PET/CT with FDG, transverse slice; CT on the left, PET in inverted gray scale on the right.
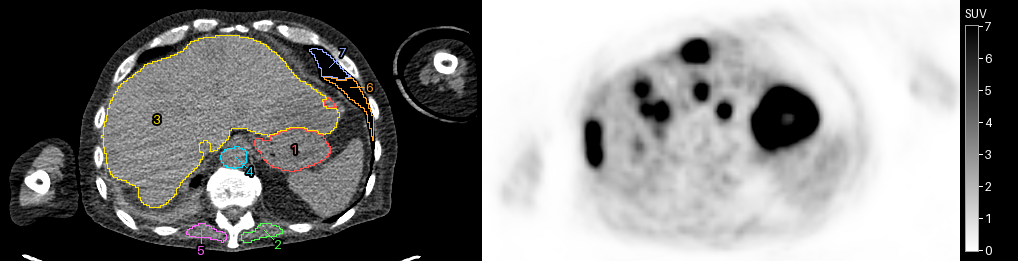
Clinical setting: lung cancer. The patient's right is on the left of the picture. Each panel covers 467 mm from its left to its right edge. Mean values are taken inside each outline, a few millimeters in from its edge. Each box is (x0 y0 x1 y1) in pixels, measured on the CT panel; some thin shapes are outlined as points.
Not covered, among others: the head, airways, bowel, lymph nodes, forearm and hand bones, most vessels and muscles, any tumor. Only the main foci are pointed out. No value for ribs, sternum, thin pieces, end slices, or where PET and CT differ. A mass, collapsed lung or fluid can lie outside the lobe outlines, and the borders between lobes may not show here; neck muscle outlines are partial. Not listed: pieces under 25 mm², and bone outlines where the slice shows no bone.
Level of the lung bases and upper abdomen.
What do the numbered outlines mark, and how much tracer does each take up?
1: stomach, SUVmean 5.4; in or next to it: peak above SUV 7, the top of the scale
2: left deep back muscles, SUVmean 1.6
3: liver, SUVmean 3.7 outside the foci
4: aorta, SUVmean 1.9
5: right deep back muscles, SUVmean 1.6
6: left lower lobe
7: left upper lobe
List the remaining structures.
Spleen: (287 138 363 216); SUVmean 1.9
Inferior vena cava: (200 141 209 153)
Left humerus: (434 53 456 81); SUVmean 0.8
Right humerus: (25 170 49 193); SUVmean 0.9
Vertebrae (parts of two levels): (207 169 260 208) and (215 211 226 222) and (241 212 253 225) and (220 223 251 247)
Right ribs: (115 55 132 80) and (95 108 103 127) and (95 148 102 165) and (97 177 105 197) and (117 209 136 228) and (154 228 174 234)
Left ribs: (337 53 357 76) and (369 97 377 116) and (375 141 380 159) and (366 175 374 194) and (334 208 354 225) and (290 225 311 231)
A focus of increased uptake lies in the liver, at (102 117 121 168); peak above SUV 7, the top of the scale. A focus of increased uptake lies in the liver, at (194 38 230 64); peak above SUV 7, the top of the scale. Focal uptake in the liver, at (233 100 250 121): peak above SUV 7, the top of the scale. Increased uptake in the liver covers (149 77 189 136) (peak above SUV 7, the top of the scale). There is a focus of increased uptake in the liver (peak above SUV 7, the top of the scale), at (210 78 228 102). Focal uptake in the liver, at (154 142 159 149): peak SUV 4.4 in this picture.